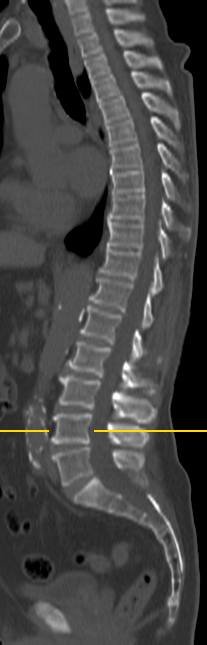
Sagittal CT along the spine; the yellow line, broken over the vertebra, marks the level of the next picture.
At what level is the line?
Level: L4.
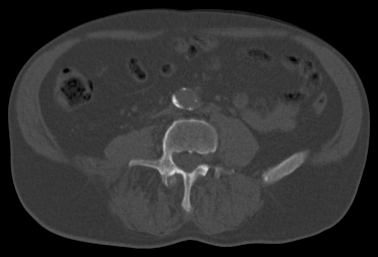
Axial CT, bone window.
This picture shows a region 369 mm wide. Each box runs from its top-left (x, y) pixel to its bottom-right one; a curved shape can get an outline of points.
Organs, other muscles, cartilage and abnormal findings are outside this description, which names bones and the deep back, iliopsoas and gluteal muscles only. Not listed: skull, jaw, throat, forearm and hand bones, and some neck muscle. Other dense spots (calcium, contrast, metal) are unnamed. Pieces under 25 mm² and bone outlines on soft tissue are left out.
| Structure | Location |
|---|---|
| L4 | outline (178, 119) (208, 122) (217, 133) (213, 152) (200, 154) (184, 149) (171, 153) (171, 160) (186, 173) (193, 172) (198, 165) (208, 167) (206, 174) (197, 175) (189, 187) (189, 211) (181, 206) (184, 181) (179, 172) (167, 175) (166, 184) (156, 168) (129, 164) (132, 159) (159, 159) (163, 155) (164, 135) and (215, 167) to (222, 175) |
| left iliac bone | (263, 150) to (308, 183) |
| left paraspinal muscles | (195, 178) to (260, 231) |
| right paraspinal muscles | (112, 178) to (180, 232) |
| left psoas muscle | (215, 116) to (254, 164) |
| right psoas muscle | (109, 127) to (153, 163) |